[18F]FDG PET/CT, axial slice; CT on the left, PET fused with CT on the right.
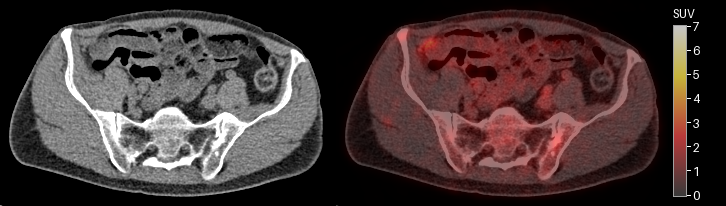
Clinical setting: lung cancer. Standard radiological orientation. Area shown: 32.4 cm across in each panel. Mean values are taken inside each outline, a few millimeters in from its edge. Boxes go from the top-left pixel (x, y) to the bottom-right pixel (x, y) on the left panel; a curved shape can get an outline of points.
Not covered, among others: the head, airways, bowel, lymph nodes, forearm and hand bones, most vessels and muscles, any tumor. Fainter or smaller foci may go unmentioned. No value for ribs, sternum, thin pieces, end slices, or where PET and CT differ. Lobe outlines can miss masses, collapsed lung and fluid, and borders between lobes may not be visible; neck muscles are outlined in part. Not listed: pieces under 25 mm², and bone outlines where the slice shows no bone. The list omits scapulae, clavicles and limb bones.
The slice passes through the pelvis.
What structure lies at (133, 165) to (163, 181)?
Right paraspinal muscles, mean SUV 0.8.
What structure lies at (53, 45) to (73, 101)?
Right gluteus minimus, mean SUV 0.7.
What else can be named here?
Left iliac artery: (225, 70) to (235, 78)
Right iliac vein: (127, 88) to (138, 98)
Left paraspinal muscles: (173, 167) to (198, 183); mean SUV 0.9
Left gluteus medius: outline (304, 74) (315, 88) (314, 113) (309, 124) (297, 135) (264, 141) (237, 155) (230, 155) (233, 145) (248, 130) (287, 109); mean SUV 0.6
Left gluteus maximus: (219, 144) to (290, 180); mean SUV 0.5
Right gluteus maximus: outline (39, 124) (49, 125) (100, 153) (113, 172) (107, 175) (51, 149) (39, 135); mean SUV 0.5
Left iliac vein: (202, 93) to (217, 109)
Right pelvic bone: outline (65, 29) (70, 29) (76, 88) (97, 109) (115, 115) (115, 134) (128, 155) (125, 172) (109, 158) (96, 118) (66, 86) (68, 56) (60, 34); mean SUV 1.2
Right iliopsoas muscle: (74, 53) to (129, 109); mean SUV 0.7
Right gluteus medius: outline (45, 56) (52, 59) (53, 81) (58, 90) (100, 134) (100, 147) (87, 143) (37, 113) (33, 101) (34, 74); mean SUV 0.6
Left iliopsoas muscle: (216, 76) to (284, 118); mean SUV 0.8
Left pelvic bone: outline (292, 50) (297, 50) (304, 60) (297, 64) (291, 75) (287, 103) (274, 114) (248, 126) (225, 153) (221, 169) (211, 178) (203, 177) (203, 162) (222, 132) (223, 113) (230, 113) (240, 121) (251, 121) (274, 109) (283, 100); mean SUV 1.6
Sacrum: (117, 109) to (221, 169); mean SUV 1.3